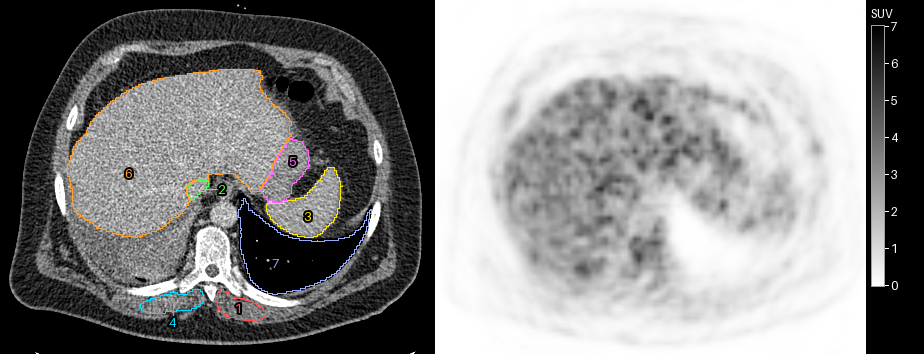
[18F]FDG PET/CT, transverse slice; left: CT; right: PET, darker meaning more uptake.
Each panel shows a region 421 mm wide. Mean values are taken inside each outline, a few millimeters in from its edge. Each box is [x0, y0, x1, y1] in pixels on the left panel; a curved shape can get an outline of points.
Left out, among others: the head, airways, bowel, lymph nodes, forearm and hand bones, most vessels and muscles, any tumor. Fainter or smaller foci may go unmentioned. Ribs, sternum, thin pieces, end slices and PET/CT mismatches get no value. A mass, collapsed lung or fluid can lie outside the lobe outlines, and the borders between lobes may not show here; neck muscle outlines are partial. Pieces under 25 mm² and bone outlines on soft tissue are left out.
Lower chest and upper abdomen.
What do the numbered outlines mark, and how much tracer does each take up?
1: left paraspinal muscles, mean SUV 1.1
2: IVC, mean SUV 2.7, similar to the liver
3: spleen, mean SUV 1.7, below the liver
4: right paraspinal muscles, mean SUV 1.0
5: stomach with its contents, mean SUV 2.8; in or next to it: SUV up to 4.7 here
6: liver, mean SUV 3.0
7: lower lobe of the left lung, mean SUV 0.2, well below the liver
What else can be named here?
Aorta: [210, 201, 237, 226]; mean SUV 1.4, below the liver
Vertebrae (parts of two levels): [179, 228, 240, 294] and [204, 286, 215, 299]; mean SUV 3.3
Right ribs: [67, 106, 77, 126] and [55, 174, 63, 211] and [127, 279, 181, 294]
Left ribs: [374, 140, 382, 162] and [369, 201, 379, 234] and outline 233,267 237,268 243,281 258,291 283,300 297,300 299,303 270,305 247,295 234,275